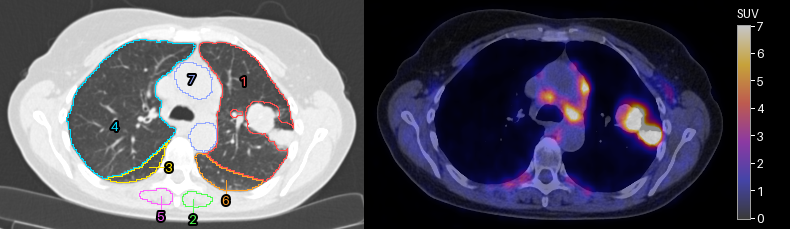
[18F]FDG PET/CT, axial slice (lung window); left: CT; right: fused PET/CT.
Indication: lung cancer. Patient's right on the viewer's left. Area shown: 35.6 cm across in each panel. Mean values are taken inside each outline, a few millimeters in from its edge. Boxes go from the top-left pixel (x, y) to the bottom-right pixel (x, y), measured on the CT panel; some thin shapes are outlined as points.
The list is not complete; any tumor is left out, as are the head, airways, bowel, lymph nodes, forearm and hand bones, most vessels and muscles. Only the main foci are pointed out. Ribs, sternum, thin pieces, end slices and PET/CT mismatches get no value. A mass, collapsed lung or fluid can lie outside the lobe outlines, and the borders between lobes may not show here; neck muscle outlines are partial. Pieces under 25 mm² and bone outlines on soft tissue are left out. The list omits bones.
Thoracic level.
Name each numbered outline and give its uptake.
1: left upper lobe, SUVmean about 0.4
2: left deep back muscles, SUVmean about 0.8
3: right lower lobe
4: right upper lobe, SUVmean about 0.3
5: right deep back muscles, SUVmean about 0.9
6: left lower lobe, SUVmean about 0.5
7: aorta, SUVmean about 1.1
Focal uptake in the left lung field, in or next to the left upper lobe, at (249, 100) to (296, 148): peak over SUV 7, where the scale ends. Focal uptake in the chest, left of the midline, next to the left upper lobe and the aorta, at (170, 74) to (223, 121): peak over SUV 7, where the scale ends. A focus of increased uptake lies in the chest, right of the midline, next to the right lower lobe and the right deep back muscles, at (136, 181) to (147, 186); peak SUV 3.4 in this picture. There is a focus of increased uptake in the chest, right of the midline, next to the spine and the right lower lobe (peak SUV 3.3 in this picture), at (150, 173) to (161, 181). At the edge of a vertebra, degenerative change or muscle can take up FDG; infection, inflammation or a tumor can look the same.